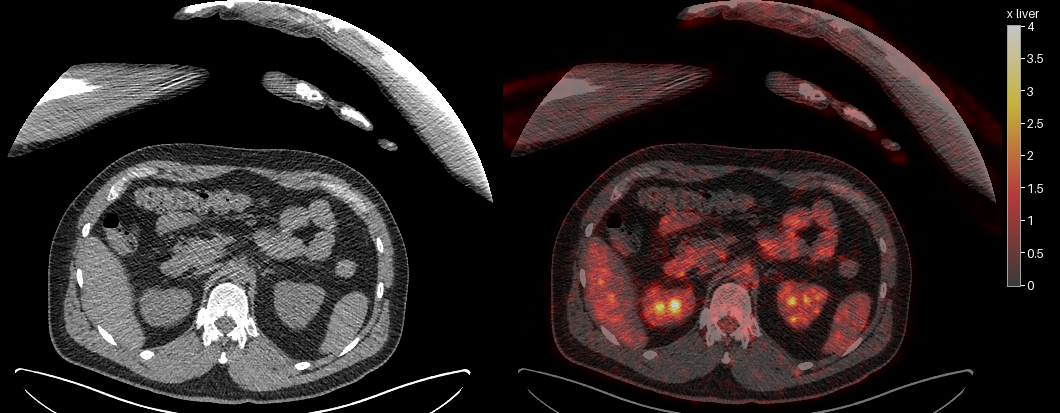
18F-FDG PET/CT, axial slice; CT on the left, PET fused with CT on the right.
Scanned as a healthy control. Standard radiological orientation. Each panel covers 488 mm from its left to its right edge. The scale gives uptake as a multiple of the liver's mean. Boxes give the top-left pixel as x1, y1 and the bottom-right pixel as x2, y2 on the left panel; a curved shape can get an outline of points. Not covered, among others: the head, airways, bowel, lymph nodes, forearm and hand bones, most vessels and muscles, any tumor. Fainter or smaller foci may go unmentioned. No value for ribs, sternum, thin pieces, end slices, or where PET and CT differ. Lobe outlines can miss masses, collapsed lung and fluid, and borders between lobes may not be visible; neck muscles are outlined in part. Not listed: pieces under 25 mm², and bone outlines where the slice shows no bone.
The slice passes through the abdomen.
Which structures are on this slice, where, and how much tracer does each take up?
Left adrenal at x1=260 y1=270 x2=273 y2=276. Left kidney, x1=274 y1=282 x2=324 y2=327, about 1.4 x liver. Right kidney x1=143 y1=291 x2=192 y2=325: about 1.9 x liver. Liver, x1=82 y1=236 x2=147 y2=348, mean uptake on this slice 0.9 times the whole liver's mean. Pancreas, x1=185 y1=237 x2=221 y2=266 and x1=254 y1=247 x2=271 y2=262 and x1=309 y1=273 x2=318 y2=278, about 0.6 x liver. Spleen, x1=317 y1=291 x2=368 y2=355, about 0.8 x liver. Aorta, x1=228 y1=263 x2=251 y2=284, about 0.9 x liver. The IVC is at x1=194 y1=268 x2=210 y2=275. Left paraspinal muscles, x1=230 y1=343 x2=290 y2=387, about 0.1 x liver. Right paraspinal muscles x1=147 y1=338 x2=217 y2=377: about 0.1 x liver. Vertebrae (parts of two levels) x1=202 y1=283 x2=247 y2=347 and x1=219 y1=354 x2=226 y2=362: about 0.7 x liver. Right ribs at x1=108 y1=188 x2=117 y2=199 and x1=82 y1=223 x2=89 y2=236 and x1=78 y1=269 x2=81 y2=285 and x1=197 y1=312 x2=202 y2=325 and x1=99 y1=326 x2=115 y2=344 and x1=141 y1=351 x2=152 y2=357. Left ribs at x1=376 y1=238 x2=381 y2=251 and x1=378 y1=283 x2=383 y2=296 and x1=246 y1=318 x2=258 y2=335 and x1=341 y1=338 x2=358 y2=354 and x1=296 y1=363 x2=309 y2=368.
On PET there is increased uptake at x1=284 y1=297 x2=292 y2=305, x1=287 y1=317 x2=293 y2=321 and x1=301 y1=295 x2=306 y2=302, in or next to the left kidney (highest among them: up to 3.2 x liver). Increased uptake in or close to the right kidney lies at x1=151 y1=302 x2=161 y2=313 and x1=165 y1=298 x2=177 y2=314; brightest of these: peak above the display maximum of 4 x liver.